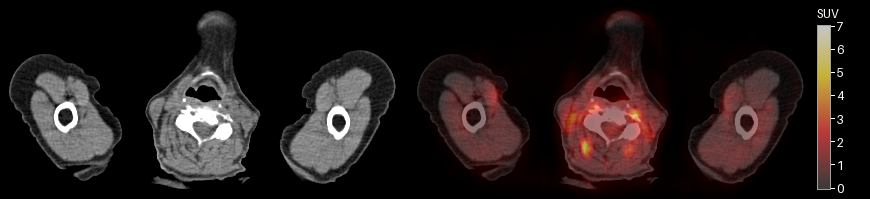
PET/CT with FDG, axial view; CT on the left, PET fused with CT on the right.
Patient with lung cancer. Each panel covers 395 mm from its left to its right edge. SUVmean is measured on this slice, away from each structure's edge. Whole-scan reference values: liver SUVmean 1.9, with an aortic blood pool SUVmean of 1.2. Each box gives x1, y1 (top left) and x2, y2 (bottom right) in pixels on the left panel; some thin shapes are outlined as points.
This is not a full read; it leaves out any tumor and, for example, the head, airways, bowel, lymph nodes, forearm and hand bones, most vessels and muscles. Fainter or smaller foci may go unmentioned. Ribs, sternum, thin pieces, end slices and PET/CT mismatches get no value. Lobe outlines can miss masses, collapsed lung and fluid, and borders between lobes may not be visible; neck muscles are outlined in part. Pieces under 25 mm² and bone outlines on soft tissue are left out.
The slice passes through the middle of the neck.
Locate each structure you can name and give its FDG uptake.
On this slice:
- Left humerus: x1=328 y1=105 x2=349 y2=139; SUVmean 0.6
- Right humerus: x1=54 y1=101 x2=77 y2=132; SUVmean 0.5
- Cervical vertebrae (parts of two levels): outline 188,106 222,113 230,116 231,120 218,114 216,123 192,121 191,128 201,141 198,143 194,135 175,123 178,116 185,114 182,110 and x1=217 y1=124 x2=231 y2=137 and x1=212 y1=132 x2=225 y2=137
Focal uptake in the middle of the neck, right of the midline, behind the spine, at x1=172 y1=138 x2=182 y2=155: peak SUV 5.6 in this picture. Focal uptake in the middle of the neck, left of the midline, next to the spine, at x1=220 y1=108 x2=243 y2=137: peak SUV 4.7 in this picture. A focus of increased uptake lies in the middle of the neck, right of the midline, beside the spine, at x1=157 y1=109 x2=175 y2=129; peak SUV 3.9 in this picture. A focus of increased uptake lies in the middle of the neck, right of the midline, next to the spine, at x1=177 y1=103 x2=191 y2=112; peak SUV 3.3 in this picture. A focus of increased uptake lies in the middle of the neck, left of the midline, behind the spine, at x1=217 y1=143 x2=224 y2=154; peak SUV 3.3 in this picture. At the edge of a vertebra, degenerative change or muscle can take up FDG; infection, inflammation or a tumor can look the same.